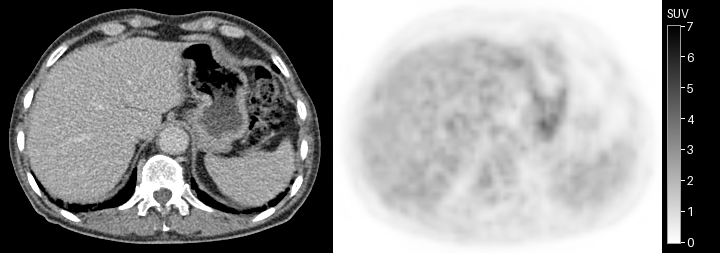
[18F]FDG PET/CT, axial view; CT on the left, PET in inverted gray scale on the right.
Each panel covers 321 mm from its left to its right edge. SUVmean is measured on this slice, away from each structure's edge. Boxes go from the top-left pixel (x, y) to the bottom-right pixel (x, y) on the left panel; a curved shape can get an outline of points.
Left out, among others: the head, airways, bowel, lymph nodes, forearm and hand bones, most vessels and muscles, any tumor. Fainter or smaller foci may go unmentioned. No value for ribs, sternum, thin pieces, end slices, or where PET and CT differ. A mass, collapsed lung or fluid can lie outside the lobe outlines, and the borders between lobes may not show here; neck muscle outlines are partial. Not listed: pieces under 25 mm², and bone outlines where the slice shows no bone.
Level of the lung bases and upper abdomen.
Liver, (27, 37) to (187, 201), mean SUV 1.8. Lower lobe of the left lung at (196, 190) to (227, 210) and (271, 193) to (284, 204). Lower lobe of the right lung at outline (133, 173) (135, 183) (132, 193) (123, 203) (92, 210) (68, 209) (73, 204) (101, 205) (109, 201) (127, 186). The spleen is at (205, 137) to (293, 206), mean SUV 1.7. Stomach with its contents (179, 40) to (247, 152): mean SUV 1.8; in or next to it: SUV up to 4.3 here. The aorta is at (159, 127) to (187, 153), mean SUV 1.5. The IVC is at (130, 127) to (141, 141). The left paraspinal muscles are at (170, 211) to (233, 233), mean SUV 0.8. The right paraspinal muscles are at (96, 211) to (160, 232), mean SUV 0.9. Vertebra (137, 156) to (187, 215): mean SUV 1.8. Right ribs at (48, 47) to (66, 64) and (24, 90) to (32, 106) and (17, 131) to (23, 149) and (28, 173) to (39, 193) and (119, 187) to (141, 209) and (60, 210) to (78, 220). Left ribs at (271, 56) to (287, 75) and (298, 101) to (304, 116) and (301, 141) to (306, 156) and (291, 176) to (301, 195) and (183, 185) to (212, 210) and (254, 208) to (273, 220).